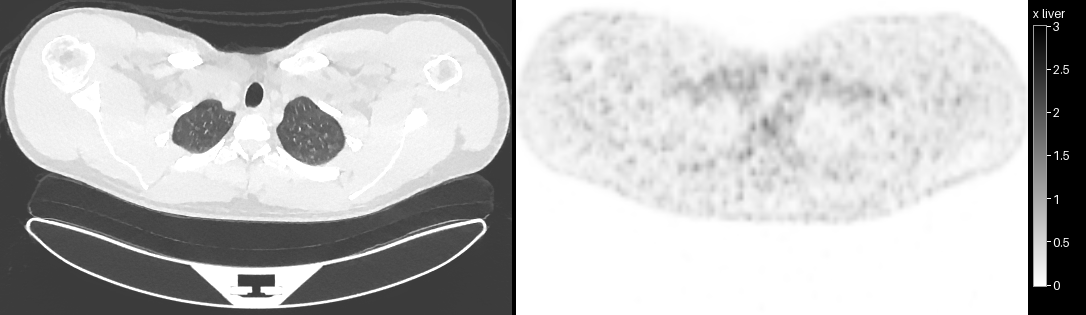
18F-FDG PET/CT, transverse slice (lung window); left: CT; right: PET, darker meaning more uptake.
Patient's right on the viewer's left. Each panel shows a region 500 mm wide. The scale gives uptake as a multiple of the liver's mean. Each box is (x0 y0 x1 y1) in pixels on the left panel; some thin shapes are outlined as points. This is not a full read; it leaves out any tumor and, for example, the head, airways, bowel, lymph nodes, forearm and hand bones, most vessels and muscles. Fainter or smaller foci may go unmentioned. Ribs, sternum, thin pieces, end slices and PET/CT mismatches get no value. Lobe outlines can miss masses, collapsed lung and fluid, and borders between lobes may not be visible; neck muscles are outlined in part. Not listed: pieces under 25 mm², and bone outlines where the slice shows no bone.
Lower neck and top of the chest.
[{"structure": "left upper lobe", "location": "(276 95 347 167)", "uptake": "mean uptake 0.2 times the liver's"}, {"structure": "right upper lobe", "location": "(169 98 237 155)", "uptake": "mean uptake 0.2 times the liver's"}, {"structure": "left deep back muscles", "location": "(252 165 285 195)", "uptake": "mean uptake 0.4 times the liver's"}, {"structure": "right deep back muscles", "location": "(209 160 243 190)", "uptake": "mean uptake 0.3 times the liver's"}, {"structure": "left clavicle", "location": "(276 50 326 74)", "uptake": "mean uptake 0.4 times the liver's"}, {"structure": "right clavicle", "location": "(170 52 208 68)", "uptake": "mean uptake 0.3 times the liver's"}, {"structure": "left humerus", "location": "(425 55 461 89)", "uptake": "mean uptake 0.3 times the liver's"}, {"structure": "right humerus", "location": "(43 35 94 91)", "uptake": "mean uptake 0.2 times the liver's"}, {"structure": "left scapula", "location": "outline 416,112 424,113 426,123 404,138 398,157 386,174 351,200 351,196 372,184 390,166 401,144 407,119"}, {"structure": "right scapula", "location": "outline 93,81 97,82 99,92 99,117 103,134 115,156 138,172 146,185 145,188 141,185 135,172 117,160 109,151 93,117 72,99 74,92", "uptake": "mean uptake 0.4 times the liver's"}, {"structure": "vertebrae (parts of two levels)", "location": "(233 116 271 141) and outline 235,141 249,159 262,145 268,145 284,166 278,169 271,164 258,163 247,177 238,160 216,163 219,152", "uptake": "mean uptake 0.9 times the liver's"}, {"structure": "right ribs", "location": "(174 103 191 115) and (157 133 168 145) and outline 222,141 224,143 213,159 191,169 176,168 177,160 206,153"}, {"structure": "left ribs", "location": "(318 102 340 116) and (346 136 360 150) and outline 275,147 304,165 333,168 337,175 325,180 308,178 287,164"}]